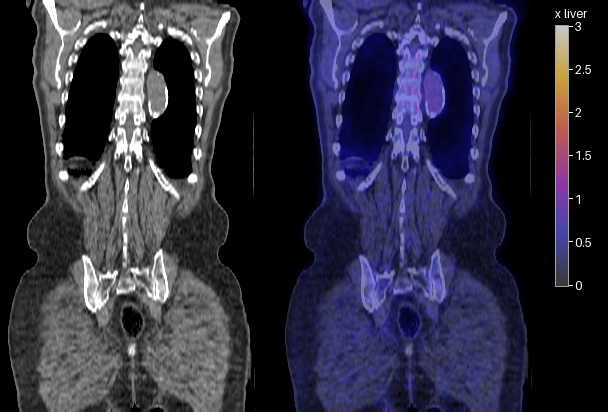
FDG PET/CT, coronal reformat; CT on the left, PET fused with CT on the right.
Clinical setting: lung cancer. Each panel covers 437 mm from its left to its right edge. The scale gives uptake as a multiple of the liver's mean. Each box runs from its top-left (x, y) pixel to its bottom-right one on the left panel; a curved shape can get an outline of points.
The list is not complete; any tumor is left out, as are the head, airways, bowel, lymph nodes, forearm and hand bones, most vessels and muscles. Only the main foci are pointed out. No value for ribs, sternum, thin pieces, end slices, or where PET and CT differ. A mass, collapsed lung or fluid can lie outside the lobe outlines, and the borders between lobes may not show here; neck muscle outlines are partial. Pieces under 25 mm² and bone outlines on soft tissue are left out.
The plane lies in the back part of the trunk.
Left lower lobe, (151, 37) to (195, 174), mean uptake 0.3 times the liver's. Right lower lobe (63, 66) to (118, 158): mean uptake 0.2 times the liver's. Right upper lobe (78, 34) to (118, 68): mean uptake 0.3 times the liver's. The aorta is at (146, 69) to (167, 118), mean uptake 0.8 times the liver's. Left deep back muscles (130, 165) to (170, 267) and (144, 9) to (164, 33): mean uptake 0.3 times the liver's. The right deep back muscles are at (82, 162) to (123, 271) and (116, 9) to (137, 30), mean uptake 0.3 times the liver's. The left gluteus maximus is at (144, 272) to (227, 411), mean uptake 0.3 times the liver's. The right gluteus maximus is at (40, 281) to (119, 411), mean uptake 0.3 times the liver's. Left gluteus medius, (165, 253) to (181, 283), mean uptake 0.3 times the liver's. The right gluteus medius is at (71, 259) to (83, 286). Left ilium (152, 250) to (167, 302): mean uptake 0.6 times the liver's. The right ilium is at (82, 256) to (98, 311), mean uptake 0.5 times the liver's. Sacrum and coccyx, (130, 268) to (155, 299) and (97, 272) to (116, 305) and (116, 278) to (134, 292) and (130, 343) to (134, 355), mean uptake 0.4 times the liver's. Left scapula at outline (225, 12) (229, 12) (229, 18) (208, 50) (210, 77) (208, 83) (205, 83) (205, 78) (208, 74) (206, 68) (208, 47) (203, 40) (202, 43) (200, 40) (196, 40) (196, 37) (193, 36) (193, 31) (198, 37) (212, 37). Right scapula: outline (43, 0) (53, 0) (59, 27) (63, 28) (64, 31) (71, 31) (79, 22) (79, 27) (75, 33) (66, 33) (63, 37) (63, 46) (58, 59) (60, 86) (58, 86) (56, 80) (56, 62) (61, 49) (61, 37). Vertebrae (parts of 16 levels), (141, 3) to (142, 8) and (138, 16) to (142, 21) and (132, 25) to (148, 36) and (158, 25) to (161, 27) and (121, 34) to (133, 43) and (142, 34) to (153, 43) and (125, 50) to (145, 68) and (122, 69) to (143, 80) and (121, 81) to (142, 96) and (119, 97) to (142, 111) and (119, 112) to (125, 124) and (133, 115) to (140, 124) and (116, 128) to (126, 152) and (130, 128) to (141, 152) and (114, 150) to (119, 158) and (136, 150) to (142, 161) and (124, 156) to (131, 171) and (124, 178) to (128, 193) and (122, 200) to (127, 211) and (122, 218) to (125, 224) and (124, 234) to (126, 242) and (123, 247) to (126, 258), mean uptake 0.7 times the liver's. The right ribs are at (84, 22) to (104, 33) and (111, 31) to (120, 36) and (75, 41) to (85, 49) and (120, 44) to (127, 55) and (69, 56) to (76, 65) and (122, 62) to (124, 71) and (65, 72) to (71, 83) and (61, 94) to (67, 105) and (116, 109) to (118, 118) and (59, 115) to (63, 127) and (109, 131) to (115, 139) and (56, 144) to (61, 155) and outline (102, 162) (102, 168) (97, 175) (96, 180) (94, 180) (90, 186) (87, 186) (86, 189) (81, 189) (82, 184) (85, 184) (86, 181) (92, 177) (94, 172) (100, 168) and (59, 172) to (66, 180). Left ribs: (168, 28) to (191, 43) and (154, 37) to (160, 46) and (146, 50) to (150, 58) and (191, 53) to (199, 65) and (195, 72) to (201, 80) and (196, 87) to (202, 99) and (197, 106) to (202, 118) and (141, 112) to (145, 121) and (195, 125) to (200, 136) and (143, 128) to (148, 139) and (195, 150) to (200, 158) and outline (149, 159) (159, 169) (159, 174) (162, 175) (164, 180) (174, 187) (178, 194) (178, 199) (173, 193) (169, 193) (168, 189) (164, 189) (152, 171) (152, 165) and (189, 175) to (196, 183).